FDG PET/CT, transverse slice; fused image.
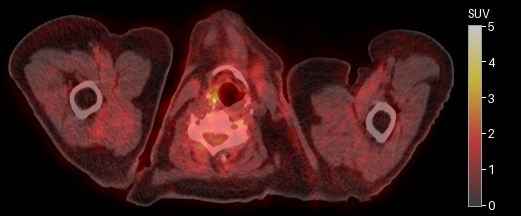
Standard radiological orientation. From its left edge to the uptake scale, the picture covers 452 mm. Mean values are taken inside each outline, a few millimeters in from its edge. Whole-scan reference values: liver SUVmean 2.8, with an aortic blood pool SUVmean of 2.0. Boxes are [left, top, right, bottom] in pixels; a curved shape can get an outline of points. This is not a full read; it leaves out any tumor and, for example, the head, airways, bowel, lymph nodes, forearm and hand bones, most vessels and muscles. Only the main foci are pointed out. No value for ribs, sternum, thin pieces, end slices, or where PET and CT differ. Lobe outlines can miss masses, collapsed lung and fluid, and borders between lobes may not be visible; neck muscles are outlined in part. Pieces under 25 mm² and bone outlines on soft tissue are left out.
The slice passes through the middle of the neck.
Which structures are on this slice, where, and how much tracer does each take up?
Left humerus, [366, 102, 394, 143], SUVmean 0.5. The right humerus is at [70, 81, 101, 119], SUVmean 0.5. Cervical vertebra: [189, 114, 248, 154].